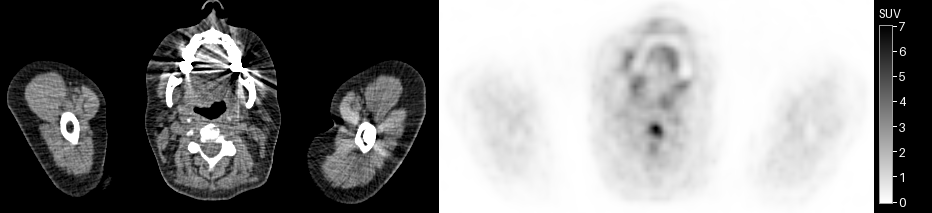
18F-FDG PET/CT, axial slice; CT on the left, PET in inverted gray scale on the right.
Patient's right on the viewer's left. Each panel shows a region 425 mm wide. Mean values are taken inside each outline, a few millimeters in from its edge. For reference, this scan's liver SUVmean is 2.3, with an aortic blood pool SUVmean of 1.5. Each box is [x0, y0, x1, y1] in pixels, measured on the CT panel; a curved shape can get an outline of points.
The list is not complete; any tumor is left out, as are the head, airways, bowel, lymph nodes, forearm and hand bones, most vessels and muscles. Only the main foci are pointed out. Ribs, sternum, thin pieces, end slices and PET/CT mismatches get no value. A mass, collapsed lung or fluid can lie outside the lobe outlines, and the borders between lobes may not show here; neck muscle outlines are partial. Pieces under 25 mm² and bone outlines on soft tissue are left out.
Level of the middle cervical spine.
Outlined structures:
- Left humerus: [355, 123, 375, 153]; mean SUV 0.8
- Right humerus: [61, 112, 79, 145]; mean SUV 1.0
- Cervical vertebrae (parts of two levels): [201, 124, 218, 138] and [187, 130, 192, 135] and outline 221,136 225,142 231,142 234,153 222,155 212,166 198,150 192,152 189,149 190,142 194,142 205,156 217,156 221,152 222,142 216,141
A focus of increased uptake lies at the level of the middle of the neck, right of the midline, in front of the spine, at [192, 77, 203, 94]; SUV up to 4.2 here. A focus of increased uptake lies at the level of the middle of the neck, over 4 cm in front of the spine, at [223, 48, 236, 69]; SUV up to 3.8 here. A focus of increased uptake lies at the level of the middle of the neck, left of the midline, in front of the spine, at [237, 84, 246, 88]; SUV up to 3.7 here. Focal uptake at the level of the middle of the neck, left of the midline, in front of the spine, at [222, 97, 230, 107]: SUV up to 3.6 here.